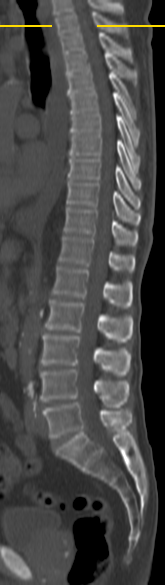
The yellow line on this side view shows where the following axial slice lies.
The line crosses the T2 vertebral body.
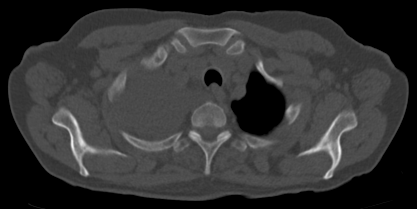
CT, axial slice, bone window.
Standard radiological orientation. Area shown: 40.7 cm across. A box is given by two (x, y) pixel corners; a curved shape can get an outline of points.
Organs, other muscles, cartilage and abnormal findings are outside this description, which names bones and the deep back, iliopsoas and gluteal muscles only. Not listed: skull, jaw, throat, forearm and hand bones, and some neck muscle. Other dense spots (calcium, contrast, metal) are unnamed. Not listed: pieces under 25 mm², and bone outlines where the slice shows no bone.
On this slice:
- T2 vertebra: (192, 101)-(225, 127) and outline (189, 134) (209, 143) (229, 134) (228, 139) (215, 149) (209, 161) (208, 173) (206, 173) (206, 154)
- Part of T3: (232, 140)-(246, 150) and (173, 138)-(188, 151) and (218, 131)-(228, 136) and (190, 131)-(199, 136)
- Left 1st rib: (256, 60)-(282, 87)
- Left 2nd rib: (286, 104)-(300, 123)
- Left 3rd rib: (242, 136)-(271, 147)
- Right 1st rib: (141, 45)-(167, 69)
- Right 2nd rib: (109, 74)-(125, 100)
- Right 3rd rib: (123, 131)-(182, 150)
- Sternum: (176, 27)-(239, 46)
- Left clavicle: (226, 39)-(244, 54)
- Right clavicle: (174, 40)-(186, 52)
- Left scapula: outline (344, 111) (352, 112) (357, 123) (341, 135) (340, 160) (332, 175) (324, 178) (331, 163) (326, 153) (299, 155) (314, 146) (336, 116)
- Right scapula: outline (61, 108) (74, 116) (87, 143) (124, 156) (89, 156) (84, 161) (88, 175) (82, 175) (70, 147) (69, 133) (52, 121) (53, 115)
- Left deep back muscles: (215, 146)-(245, 171)
- Right deep back muscles: (172, 146)-(203, 171)